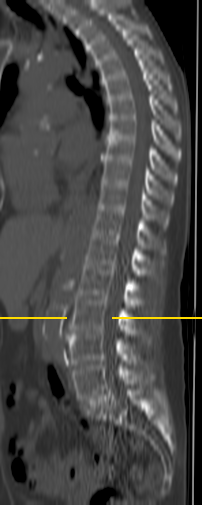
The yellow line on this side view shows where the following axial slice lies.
The line crosses the L3 vertebral body.
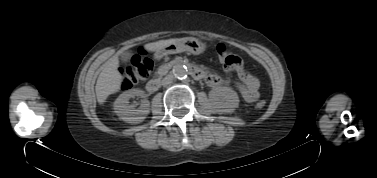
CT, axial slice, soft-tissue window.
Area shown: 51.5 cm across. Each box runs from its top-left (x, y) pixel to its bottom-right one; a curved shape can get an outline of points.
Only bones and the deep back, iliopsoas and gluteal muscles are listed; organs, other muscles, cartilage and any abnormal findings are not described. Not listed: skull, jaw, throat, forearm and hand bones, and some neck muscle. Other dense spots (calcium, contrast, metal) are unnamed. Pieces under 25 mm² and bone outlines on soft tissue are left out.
[{"structure": "L3 vertebra", "location": "outline (176, 85) (187, 86) (192, 92) (192, 105) (195, 110) (201, 116) (212, 119) (194, 116) (191, 120) (187, 119) (184, 122) (184, 134) (175, 121) (169, 125) (169, 128) (163, 124) (152, 126) (165, 115) (164, 95) (169, 88)"}, {"structure": "right humerus", "location": "(14, 102) to (43, 129)"}, {"structure": "left deep back muscles", "location": "(189, 122) to (231, 149)"}, {"structure": "right deep back muscles", "location": "(137, 129) to (181, 150)"}, {"structure": "left psoas", "location": "(197, 93) to (213, 113)"}, {"structure": "right psoas", "location": "(151, 94) to (161, 117)"}]